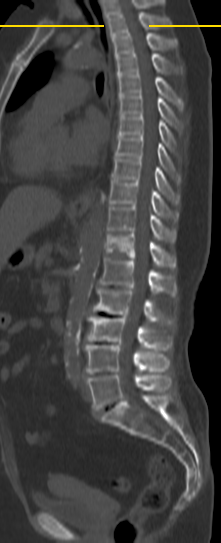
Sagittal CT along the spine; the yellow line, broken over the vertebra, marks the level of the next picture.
The line runs through the body of T2.
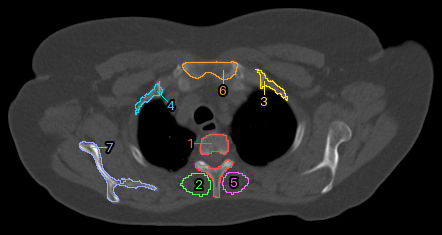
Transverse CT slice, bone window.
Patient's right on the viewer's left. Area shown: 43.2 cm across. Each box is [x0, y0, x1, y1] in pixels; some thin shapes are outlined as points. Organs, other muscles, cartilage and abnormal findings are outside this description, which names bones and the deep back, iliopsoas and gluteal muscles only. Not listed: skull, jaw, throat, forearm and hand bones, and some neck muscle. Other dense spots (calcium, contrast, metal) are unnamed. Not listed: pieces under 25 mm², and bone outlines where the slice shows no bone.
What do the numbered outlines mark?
1: T2
2: right paraspinal muscles
3: left rib 1
4: right rib 1
5: left paraspinal muscles
6: sternum
7: right scapula
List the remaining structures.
Left rib 2: [292, 123, 304, 151]
Right rib 2: [131, 146, 145, 165]
Left clavicle: [231, 78, 245, 90]
Right clavicle: [176, 74, 191, 89]
Left scapula: outline 334,120 347,124 351,135 338,146 338,168 331,187 323,191 332,177 330,169 310,170 322,157 328,127